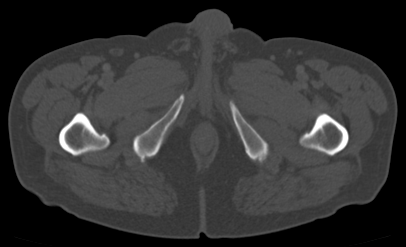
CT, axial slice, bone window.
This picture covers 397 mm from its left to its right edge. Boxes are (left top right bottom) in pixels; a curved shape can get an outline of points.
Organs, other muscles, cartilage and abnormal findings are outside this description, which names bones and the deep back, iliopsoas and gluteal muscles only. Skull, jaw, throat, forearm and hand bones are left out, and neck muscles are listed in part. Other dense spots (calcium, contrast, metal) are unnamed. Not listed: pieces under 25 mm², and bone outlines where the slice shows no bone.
The slice passes through the pelvis.
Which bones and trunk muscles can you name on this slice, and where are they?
Left inferior pubic (ischiopubic) ramus and ischium: outline 230,101 268,144 268,155 263,162 247,155 243,139 233,122. Right inferior pubic (ischiopubic) ramus and ischium: outline 180,95 183,95 182,105 166,129 156,154 141,162 134,151 135,136 160,120. Left femur: (299 113 348 155). Right femur at (58 112 109 155). The left gluteus maximus is at (236 165 350 212). The right gluteus maximus is at (52 164 173 212).